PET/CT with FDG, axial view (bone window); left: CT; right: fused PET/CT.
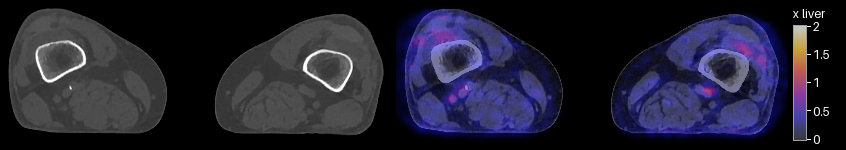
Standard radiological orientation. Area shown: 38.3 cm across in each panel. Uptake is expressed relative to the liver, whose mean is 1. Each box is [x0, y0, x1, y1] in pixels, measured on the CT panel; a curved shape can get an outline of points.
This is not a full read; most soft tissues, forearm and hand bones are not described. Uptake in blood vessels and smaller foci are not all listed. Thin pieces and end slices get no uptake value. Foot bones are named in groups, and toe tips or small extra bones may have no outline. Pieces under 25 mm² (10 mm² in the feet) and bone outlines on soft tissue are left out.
Thigh level.
Left femur, [302, 47, 354, 92], about 0.1 x liver. Right femur, [33, 36, 86, 81], about 0.2 x liver.